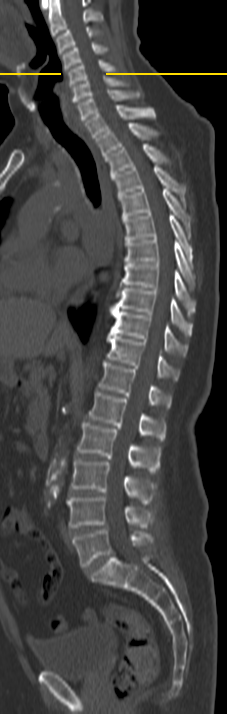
The yellow line on this side view shows where the following axial slice lies.
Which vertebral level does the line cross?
The line runs through the body of C5.
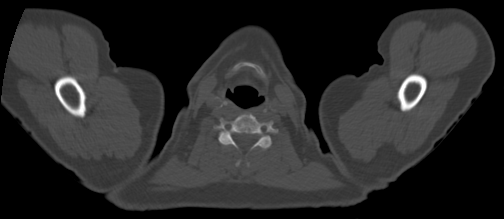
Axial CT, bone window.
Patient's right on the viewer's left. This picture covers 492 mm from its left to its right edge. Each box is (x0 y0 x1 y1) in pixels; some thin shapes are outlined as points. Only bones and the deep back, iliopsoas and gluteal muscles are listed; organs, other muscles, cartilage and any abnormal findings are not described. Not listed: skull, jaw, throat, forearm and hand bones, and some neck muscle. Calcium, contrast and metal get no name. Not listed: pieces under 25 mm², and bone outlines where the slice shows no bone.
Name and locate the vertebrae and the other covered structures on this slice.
Anatomy:
C5 vertebra: outline 243,114 251,114 260,123 271,120 271,127 277,132 266,132 268,128 264,124 260,126 262,133 231,132 231,139 237,147 220,142 218,137 224,130 214,129 214,126 220,124 221,117 231,122 and (251 137 271 149)
Left humerus: (397 74 426 113)
Right humerus: (55 76 86 118)
Left deep back muscles (part): (254 156 267 172)